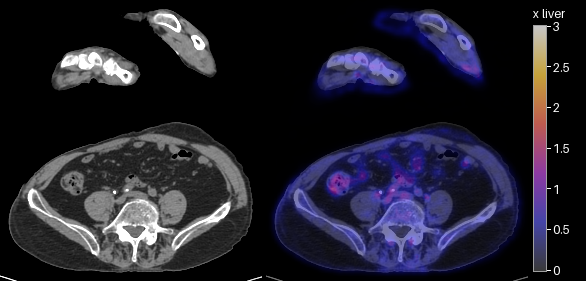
[18F]FDG PET/CT, transverse slice; left: CT; right: fused PET/CT.
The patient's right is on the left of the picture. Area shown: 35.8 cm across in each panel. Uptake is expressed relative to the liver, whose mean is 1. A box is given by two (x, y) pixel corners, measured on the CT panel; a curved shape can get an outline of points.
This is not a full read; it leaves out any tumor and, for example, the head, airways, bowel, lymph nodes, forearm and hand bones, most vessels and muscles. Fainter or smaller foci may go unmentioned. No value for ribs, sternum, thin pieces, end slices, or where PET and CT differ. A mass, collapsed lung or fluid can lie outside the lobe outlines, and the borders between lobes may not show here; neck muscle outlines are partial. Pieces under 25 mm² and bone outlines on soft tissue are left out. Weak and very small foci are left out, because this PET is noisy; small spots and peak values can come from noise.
Pelvis.
On this slice:
Left common iliac artery: (148, 188)-(156, 196)
Right common iliac artery: (123, 184)-(133, 192)
Left common iliac vein: (129, 191)-(147, 199)
Right common iliac vein: (116, 194)-(126, 203)
Left deep back muscles: (140, 245)-(171, 266); mean uptake 0.5 times the liver's
Right deep back muscles: (101, 240)-(130, 266); mean uptake 0.4 times the liver's
Left gluteus medius: (187, 228)-(207, 240)
Right gluteus medius: outline (35, 212) (54, 219) (75, 231) (87, 247) (83, 247) (76, 240) (43, 221); mean uptake 0.2 times the liver's
Left psoas: (160, 191)-(184, 221); mean uptake 0.3 times the liver's
Right psoas: (86, 192)-(113, 219); mean uptake 0.4 times the liver's
Left ilium: outline (227, 202) (229, 202) (229, 209) (223, 217) (216, 222) (198, 227) (177, 248) (172, 247) (174, 238) (181, 231) (212, 215); mean uptake 0.5 times the liver's
Right ilium: outline (31, 189) (37, 192) (39, 199) (52, 214) (88, 230) (98, 244) (98, 253) (95, 255) (91, 251) (89, 245) (76, 230) (32, 207) (27, 198); mean uptake 0.5 times the liver's
Vertebrae (parts of two levels): outline (139, 200) (146, 201) (155, 208) (157, 225) (172, 229) (172, 233) (159, 230) (156, 233) (156, 239) (151, 244) (147, 235) (142, 237) (137, 242) (134, 261) (131, 259) (134, 252) (133, 245) (128, 240) (120, 239) (117, 233) (104, 233) (103, 229) (114, 221) (126, 203) and (147, 240)-(150, 244); mean uptake 0.6 times the liver's